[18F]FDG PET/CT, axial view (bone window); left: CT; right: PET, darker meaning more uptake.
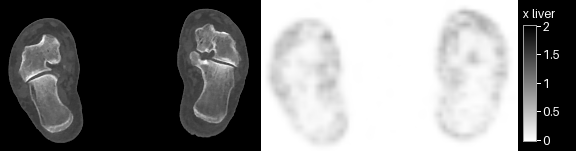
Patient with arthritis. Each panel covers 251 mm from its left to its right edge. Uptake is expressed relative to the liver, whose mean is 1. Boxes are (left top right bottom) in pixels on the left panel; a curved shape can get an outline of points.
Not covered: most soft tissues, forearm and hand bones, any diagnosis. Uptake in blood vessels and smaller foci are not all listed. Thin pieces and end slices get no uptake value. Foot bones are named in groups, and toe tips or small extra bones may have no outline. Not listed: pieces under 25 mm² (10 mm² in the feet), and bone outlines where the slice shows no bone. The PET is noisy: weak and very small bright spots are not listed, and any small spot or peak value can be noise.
The slice passes through the ankles or feet.
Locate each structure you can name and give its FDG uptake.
Outlined structures:
Left tarsal bones: (189 24 239 123); mean uptake 0.1 times the liver's
Right tarsal bones: (19 35 72 132); mean uptake 0.1 times the liver's